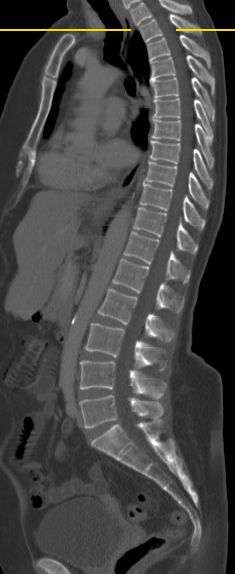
The yellow line on this side view shows where the following axial slice lies.
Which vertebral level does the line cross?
Level: T2.
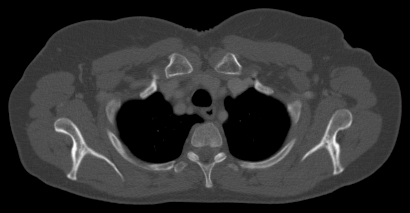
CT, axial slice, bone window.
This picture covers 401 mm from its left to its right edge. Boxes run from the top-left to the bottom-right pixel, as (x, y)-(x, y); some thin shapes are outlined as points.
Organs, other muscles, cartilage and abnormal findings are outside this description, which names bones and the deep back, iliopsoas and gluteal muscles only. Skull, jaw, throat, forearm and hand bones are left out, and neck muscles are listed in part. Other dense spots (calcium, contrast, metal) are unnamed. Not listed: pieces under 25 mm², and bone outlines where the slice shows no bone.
[{"structure": "T2", "location": "(192, 122)-(221, 146) and (188, 156)-(224, 186)"}, {"structure": "part of T3", "location": "(175, 162)-(184, 171) and (188, 152)-(198, 158) and (215, 153)-(223, 158)"}, {"structure": "left rib 1", "location": "(255, 81)-(272, 94)"}, {"structure": "left rib 2", "location": "(287, 102)-(300, 123)"}, {"structure": "left rib 3", "location": "outline (292, 141) (288, 152) (269, 166) (246, 168) (239, 165) (239, 163) (243, 164) (244, 162) (266, 161) (277, 155) (285, 145)"}, {"structure": "right rib 1", "location": "(139, 81)-(155, 98)"}, {"structure": "right rib 2", "location": "(107, 101)-(120, 124)"}, {"structure": "right rib 3", "location": "outline (108, 133) (112, 133) (120, 141) (127, 157) (138, 164) (164, 164) (165, 162) (175, 162) (175, 164) (170, 169) (147, 169) (132, 163) (122, 157)"}, {"structure": "left clavicle", "location": "(216, 53)-(241, 74)"}, {"structure": "right clavicle", "location": "(163, 54)-(192, 77)"}, {"structure": "left scapula", "location": "outline (342, 108) (352, 114) (351, 124) (335, 137) (342, 170) (333, 174) (331, 160) (324, 150) (318, 150) (300, 162) (303, 154) (320, 140) (333, 113)"}, {"structure": "right scapula", "location": "outline (63, 117) (71, 120) (86, 143) (118, 171) (102, 159) (87, 156) (79, 166) (76, 179) (68, 177) (73, 143) (67, 135) (54, 128) (55, 121)"}, {"structure": "left paraspinal muscles", "location": "(213, 164)-(240, 184)"}, {"structure": "right paraspinal muscles", "location": "(175, 164)-(201, 183)"}]